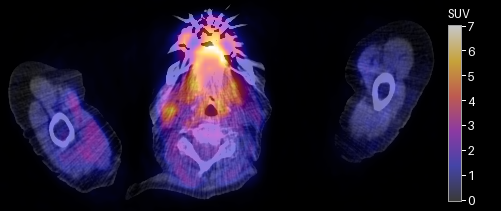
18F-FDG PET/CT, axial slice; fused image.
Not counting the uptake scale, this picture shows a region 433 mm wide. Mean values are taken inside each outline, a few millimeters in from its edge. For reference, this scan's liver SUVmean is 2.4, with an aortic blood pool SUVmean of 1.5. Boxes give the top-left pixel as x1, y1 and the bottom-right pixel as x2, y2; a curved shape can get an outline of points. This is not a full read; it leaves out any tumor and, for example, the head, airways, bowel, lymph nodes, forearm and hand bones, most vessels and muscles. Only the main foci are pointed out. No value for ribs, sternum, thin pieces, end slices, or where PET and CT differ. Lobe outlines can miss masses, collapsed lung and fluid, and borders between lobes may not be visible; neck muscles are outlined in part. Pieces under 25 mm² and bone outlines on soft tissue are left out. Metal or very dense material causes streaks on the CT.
Level of the middle cervical spine.
[{"structure": "left deep back muscles (part)", "location": "x1=214 y1=170 x2=223 y2=177"}, {"structure": "left humerus", "location": "x1=372 y1=72 x2=394 y2=111", "uptake": "SUVmean about 1.1"}, {"structure": "right humerus", "location": "x1=50 y1=112 x2=73 y2=148", "uptake": "SUVmean about 1.4"}, {"structure": "cervical vertebrae (parts of two levels)", "location": "x1=191 y1=123 x2=236 y2=142 and outline 180,139 187,140 203,162 210,160 226,140 233,140 234,150 230,156 212,162 199,176 199,163 188,154 180,153 177,148", "uptake": "SUVmean about 2.3"}]
An area of increased uptake lies at the level of the middle of the neck, over 4 cm in front of the spine, near the midline, covering x1=162 y1=24 x2=243 y2=127; peak SUV 6.9 in this picture. A focus of increased uptake lies at the level of the middle of the neck, over 4 cm in front of the spine, at x1=179 y1=32 x2=191 y2=51; peak SUV 4.9 in this picture.